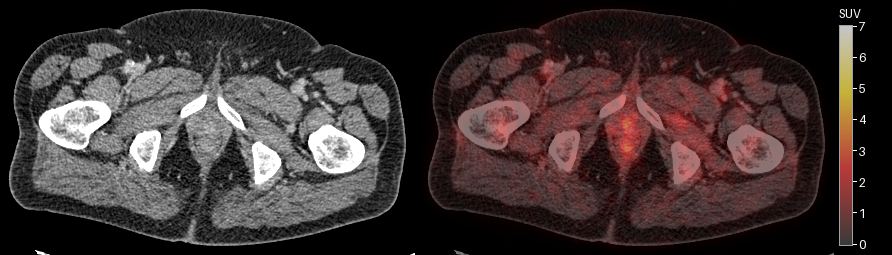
PET/CT with FDG, transverse slice; CT on the left, PET fused with CT on the right.
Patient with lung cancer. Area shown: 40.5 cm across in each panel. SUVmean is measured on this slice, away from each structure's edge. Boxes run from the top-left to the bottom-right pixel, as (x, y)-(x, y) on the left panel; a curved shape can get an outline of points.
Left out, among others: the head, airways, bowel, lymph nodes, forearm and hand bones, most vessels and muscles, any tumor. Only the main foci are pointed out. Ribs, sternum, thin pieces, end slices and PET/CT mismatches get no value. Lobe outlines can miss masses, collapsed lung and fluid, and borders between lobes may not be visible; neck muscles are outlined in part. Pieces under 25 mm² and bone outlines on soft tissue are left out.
The slice passes through the pelvis.
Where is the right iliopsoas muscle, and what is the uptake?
At (88, 75)-(116, 97); mean SUV 0.9.
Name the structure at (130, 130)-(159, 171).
Right ischium, mean SUV 1.0.
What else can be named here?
Right pubis: (180, 95)-(206, 117)
Left gluteus maximus: (214, 177)-(370, 226); mean SUV 0.6
Right femur: (39, 100)-(110, 148); mean SUV 0.9
Left pubis: outline (219, 95) (231, 109) (238, 113) (246, 132) (240, 132) (234, 128) (233, 124) (222, 114) (217, 105); mean SUV 1.1
Left femur: (308, 125)-(364, 173); mean SUV 0.8
Right gluteus maximus: (39, 149)-(179, 217); mean SUV 0.5
Left ischium: (251, 141)-(279, 183); mean SUV 1.2
Left iliopsoas muscle: (311, 109)-(330, 128); mean SUV 1.0